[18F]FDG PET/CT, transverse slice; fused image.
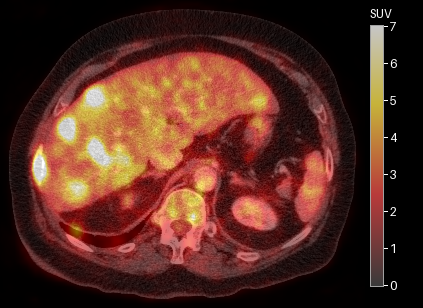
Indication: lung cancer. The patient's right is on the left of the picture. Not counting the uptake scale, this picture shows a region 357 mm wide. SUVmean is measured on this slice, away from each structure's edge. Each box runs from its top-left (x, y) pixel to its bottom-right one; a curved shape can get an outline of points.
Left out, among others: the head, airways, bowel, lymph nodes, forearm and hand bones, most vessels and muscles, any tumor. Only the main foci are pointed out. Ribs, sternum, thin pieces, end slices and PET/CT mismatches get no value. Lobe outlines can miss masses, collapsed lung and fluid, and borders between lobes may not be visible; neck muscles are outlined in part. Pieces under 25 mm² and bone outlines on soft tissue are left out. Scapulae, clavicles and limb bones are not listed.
Lower chest and upper abdomen.
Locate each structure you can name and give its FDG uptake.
On this slice:
- Left adrenal gland: (229, 171) to (252, 186)
- Right adrenal gland: (142, 170) to (164, 180)
- Left kidney: (233, 198) to (276, 229); SUVmean 3.0
- Right kidney: (123, 196) to (135, 206)
- Liver: outline (189, 51) (221, 54) (245, 65) (272, 91) (278, 102) (278, 112) (242, 113) (210, 132) (194, 135) (192, 143) (179, 150) (170, 146) (156, 147) (150, 151) (144, 169) (144, 164) (135, 163) (133, 156) (118, 141) (110, 151) (103, 137) (102, 128) (113, 116) (110, 107) (114, 104) (123, 108) (120, 105) (124, 103) (123, 92) (110, 91) (103, 84) (92, 85) (84, 91) (74, 112) (59, 119) (55, 133) (64, 145) (75, 145) (80, 122) (86, 124) (90, 132) (77, 158) (89, 160) (99, 170) (99, 184) (107, 181) (110, 174) (114, 187) (124, 186) (76, 209) (54, 209) (45, 192) (50, 174) (48, 171) (45, 174) (45, 145) (60, 114) (86, 87) (109, 74) (149, 59) and (96, 124) to (100, 132) and (131, 172) to (141, 181); SUVmean 3.1
- Right lower lobe: outline (140, 222) (144, 223) (133, 237) (115, 246) (97, 246) (84, 240) (85, 233) (94, 238) (104, 237) (103, 239) (122, 235) (133, 230) and (63, 225) to (82, 236)
- Spleen: (294, 151) to (322, 221); SUVmean 3.0
- Stomach: (243, 113) to (272, 153); SUVmean 2.7; within 1 cm of its outline or inside it: peak SUV 5.1 in this picture
- Aorta: (194, 167) to (216, 190)
- Inferior vena cava: (149, 147) to (181, 169); SUVmean 3.9
- Left deep back muscles: (186, 245) to (241, 275); SUVmean 1.3
- Right deep back muscles: (114, 242) to (168, 270); SUVmean 1.1
- Vertebrae (parts of two levels): (156, 188) to (205, 249) and (163, 236) to (192, 263)
- Right ribs: (54, 99) to (65, 115) and (33, 147) to (44, 186) and (66, 235) to (91, 250) and (119, 244) to (135, 250)
- Left ribs: (314, 105) to (325, 123) and (326, 150) to (332, 180) and (209, 225) to (215, 235) and (282, 228) to (309, 247) and (237, 253) to (258, 260)
There is a focus of increased uptake at the edge of a right rib (peak above SUV 7, the top of the scale), at (32, 149) to (48, 184). A focus of increased uptake lies in the spine, at (187, 208) to (198, 223); peak above SUV 7, the top of the scale. There is a focus of increased uptake at the edge of the spine (peak SUV 5.4 in this picture), at (184, 181) to (203, 206). A focus of increased uptake lies in the spine, at (169, 198) to (176, 217); peak SUV 5.4 in this picture. A focus of increased uptake lies at the edge of the right lower lobe, at (73, 226) to (79, 234); peak SUV 4.6 in this picture. At the edge of a vertebra, degenerative change or muscle can take up FDG; infection, inflammation or a tumor can look the same.
There is also increased uptake at (57, 85) to (122, 144), (80, 134) to (140, 184), (66, 179) to (88, 200), (151, 118) to (164, 137), (147, 86) to (157, 95) and (144, 110) to (149, 124) (brightest of these: peak above SUV 7, the top of the scale).